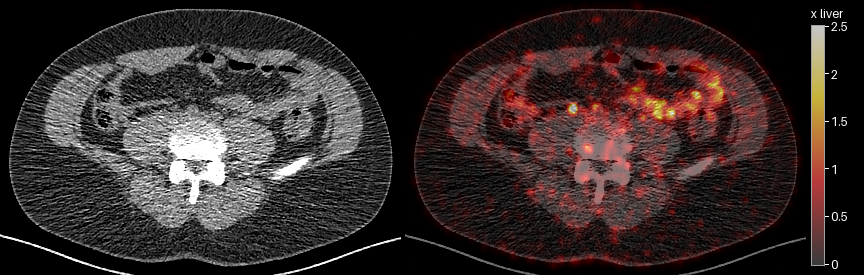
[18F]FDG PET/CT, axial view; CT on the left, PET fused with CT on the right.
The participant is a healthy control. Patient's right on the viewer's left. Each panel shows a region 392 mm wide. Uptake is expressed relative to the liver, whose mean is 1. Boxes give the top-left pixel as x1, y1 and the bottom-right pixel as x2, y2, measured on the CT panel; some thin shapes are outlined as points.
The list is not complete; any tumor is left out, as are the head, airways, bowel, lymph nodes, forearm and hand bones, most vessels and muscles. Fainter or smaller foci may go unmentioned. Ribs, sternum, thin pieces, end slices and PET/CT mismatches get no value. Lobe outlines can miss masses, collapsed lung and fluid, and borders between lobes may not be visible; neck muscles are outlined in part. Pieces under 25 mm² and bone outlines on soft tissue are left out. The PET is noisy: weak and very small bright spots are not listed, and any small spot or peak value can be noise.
Lower abdomen, at the iliac crests.
Left common iliac artery: x1=211 y1=111 x2=222 y2=120. The right common iliac artery is at x1=185 y1=105 x2=198 y2=115. The left common iliac vein is at x1=188 y1=111 x2=210 y2=120. Right common iliac vein: x1=172 y1=113 x2=187 y2=121. Left paraspinal muscles x1=202 y1=181 x2=265 y2=227: about 0.2 x liver. Right paraspinal muscles, x1=131 y1=176 x2=187 y2=223, about 0.2 x liver. Left psoas muscle, x1=225 y1=118 x2=271 y2=161, about 0.3 x liver. Right psoas muscle, x1=123 y1=111 x2=171 y2=160, about 0.2 x liver. The left iliac bone is at x1=274 y1=158 x2=310 y2=178. The vertebrae (parts of two levels) are at x1=169 y1=136 x2=225 y2=184 and x1=169 y1=161 x2=182 y2=183 and outline 182,168 184,168 183,172 190,172 196,176 206,172 213,172 216,176 216,183 204,177 199,179 195,203 189,201 191,179 187,175 184,178 177,177 177,173, about 0.3 x liver.
There is increased uptake outside the named organs at x1=164 y1=104 x2=171 y2=112 (peak above the display maximum of 2.5 x liver).